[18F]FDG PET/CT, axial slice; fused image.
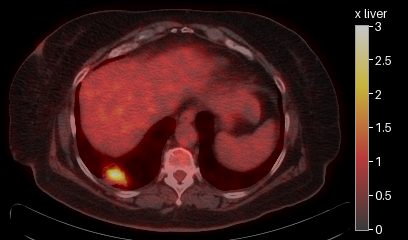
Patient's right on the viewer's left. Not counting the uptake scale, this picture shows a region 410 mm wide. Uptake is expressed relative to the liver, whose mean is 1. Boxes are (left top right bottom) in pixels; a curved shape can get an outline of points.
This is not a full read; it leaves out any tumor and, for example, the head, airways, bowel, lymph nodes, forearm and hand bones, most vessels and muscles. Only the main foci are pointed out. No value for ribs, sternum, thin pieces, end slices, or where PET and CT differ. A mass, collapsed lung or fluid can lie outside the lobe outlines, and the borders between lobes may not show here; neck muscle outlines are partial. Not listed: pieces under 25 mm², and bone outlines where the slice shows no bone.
Lower chest and upper abdomen.
| Structure | Location | Uptake |
|---|---|---|
| liver | (80 50 205 154) and (210 94 258 122) | here 1.0 times the whole liver's mean |
| left lower lobe | outline 203,113 207,114 211,125 207,147 210,157 230,173 243,175 261,168 282,141 281,149 268,171 255,182 243,187 220,188 210,182 202,174 199,160 200,133 196,126 196,117 and (282 120 283 134) and (279 98 281 107) | mean uptake 0.4 times the liver's |
| right lower lobe | (117 117 175 188) and outline 78,85 79,85 79,87 77,88 77,95 76,96 77,97 77,118 78,119 78,128 79,131 81,133 88,147 93,152 97,154 101,158 112,160 112,161 108,161 106,160 102,165 99,167 101,168 100,170 100,175 99,176 92,172 85,164 81,157 80,149 78,146 78,142 77,141 77,130 76,129 76,119 75,118 76,92 77,91 | mean uptake 0.4 times the liver's |
| spleen | (217 120 273 168) | mean uptake 0.8 times the liver's |
| stomach | (221 114 231 127) and (244 96 254 104) | - |
| right ventricle | (202 57 224 71) | - |
| aorta | (174 123 197 146) | mean uptake 0.7 times the liver's |
| inferior vena cava | (153 103 173 118) | - |
| left deep back muscles | (183 189 217 207) | mean uptake 0.3 times the liver's |
| right deep back muscles | (138 188 175 206) | mean uptake 0.4 times the liver's |
| sternum | (182 27 188 31) | - |
| vertebrae (parts of two levels) | (165 148 194 182) and (166 181 191 196) | - |
| right ribs | (73 69 87 87) and (71 116 75 137) and (77 158 96 183) and (161 170 164 177) and (119 192 139 197) | - |
| left ribs | (274 77 284 93) and (285 114 288 132) and (270 151 284 174) and (195 168 200 178) and (223 192 244 197) | - |
There is a focus of increased uptake in the lower chest or upper abdomen, right of the midline (peak uptake 2.9 times the liver's mean), at (109 170 121 178).